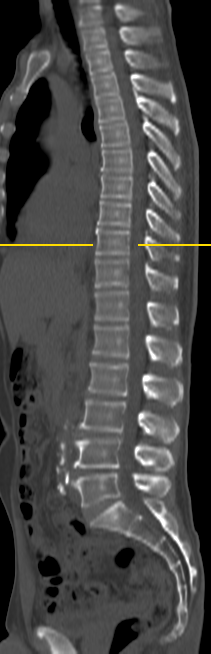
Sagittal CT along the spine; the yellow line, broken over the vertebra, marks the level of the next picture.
The slice is at T10.
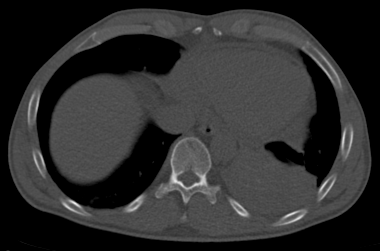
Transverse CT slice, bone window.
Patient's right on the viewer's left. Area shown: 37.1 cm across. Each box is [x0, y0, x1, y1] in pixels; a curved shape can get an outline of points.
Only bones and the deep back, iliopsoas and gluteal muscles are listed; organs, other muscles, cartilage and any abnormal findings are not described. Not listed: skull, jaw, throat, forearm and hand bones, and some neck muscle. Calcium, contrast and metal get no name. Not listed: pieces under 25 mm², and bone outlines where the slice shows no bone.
[{"structure": "T10 vertebra", "location": "[154, 138, 217, 203]"}, {"structure": "left 6th rib", "location": "outline 310,45 323,55 335,70 340,79 341,89 335,88 327,73 305,51 304,49"}, {"structure": "left 7th rib", "location": "[341, 126, 352, 160]"}, {"structure": "left 8th rib", "location": "[318, 175, 335, 202]"}, {"structure": "left 9th rib", "location": "[271, 210, 306, 225]"}, {"structure": "left 10th rib", "location": "[228, 198, 247, 215]"}, {"structure": "right 6th rib", "location": "[76, 32, 100, 51]"}, {"structure": "right 7th rib", "location": "[28, 90, 38, 126]"}, {"structure": "right 8th rib", "location": "[33, 150, 46, 178]"}, {"structure": "right 9th rib", "location": "[62, 199, 90, 215]"}, {"structure": "right 10th rib", "location": "[125, 195, 144, 211]"}, {"structure": "left deep back muscles", "location": "[190, 196, 240, 231]"}, {"structure": "right deep back muscles", "location": "[134, 195, 180, 225]"}]